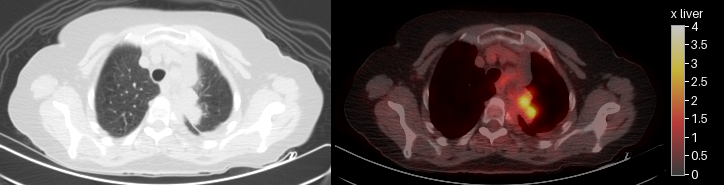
18F-FDG PET/CT, transverse slice (lung window); CT on the left, PET fused with CT on the right.
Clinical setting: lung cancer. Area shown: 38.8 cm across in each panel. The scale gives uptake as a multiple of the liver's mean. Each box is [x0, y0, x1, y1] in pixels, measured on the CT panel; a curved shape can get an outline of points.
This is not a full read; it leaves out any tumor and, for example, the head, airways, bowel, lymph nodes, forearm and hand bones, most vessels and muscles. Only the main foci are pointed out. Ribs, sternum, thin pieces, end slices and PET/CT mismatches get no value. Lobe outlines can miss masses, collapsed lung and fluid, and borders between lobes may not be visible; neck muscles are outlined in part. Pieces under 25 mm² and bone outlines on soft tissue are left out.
Thoracic level.
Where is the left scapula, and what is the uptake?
Outline 273,102 282,103 284,108 270,117 271,129 263,150 259,150 262,137 258,131 255,134 241,132 224,143 234,133 253,124; mean uptake 0.3 times the liver's.
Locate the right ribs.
At [88, 89, 93, 108] and [92, 123, 98, 132] and [123, 129, 139, 144] and [103, 138, 111, 144].
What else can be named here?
Right scapula: outline 54,102 65,104 70,120 78,132 91,134 102,148 80,139 76,143 74,155 71,156 70,133 64,115
Left ribs: [203, 46, 218, 63] and [234, 93, 239, 109] and [227, 122, 234, 133] and [204, 141, 214, 147]
Right upper lobe: [94, 43, 160, 137]; mean uptake 0.2 times the liver's
Left deep back muscles: [160, 137, 182, 153]; mean uptake 0.5 times the liver's
Left upper lobe: [188, 53, 232, 134]; mean uptake 0.3 times the liver's
Right deep back muscles: [134, 136, 153, 153]; mean uptake 0.5 times the liver's
Vertebrae (parts of two levels): [157, 98, 166, 103] and [148, 102, 169, 124] and [145, 129, 171, 142]
Sternum: [142, 27, 188, 43]
A focus of increased uptake lies in the chest, left of the midline, next to the left upper lobe, at [180, 88, 204, 120]; peak uptake 3.3 times the liver's mean. Focal uptake in the chest, near the midline, at [166, 77, 172, 83]: peak uptake 1.6 times the liver's mean.